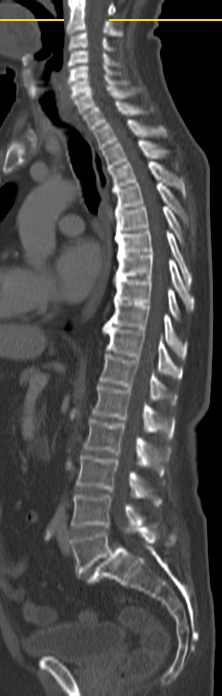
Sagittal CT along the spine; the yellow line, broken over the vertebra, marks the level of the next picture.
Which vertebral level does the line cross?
The line crosses the C2 vertebral body.
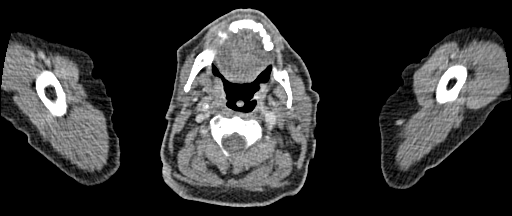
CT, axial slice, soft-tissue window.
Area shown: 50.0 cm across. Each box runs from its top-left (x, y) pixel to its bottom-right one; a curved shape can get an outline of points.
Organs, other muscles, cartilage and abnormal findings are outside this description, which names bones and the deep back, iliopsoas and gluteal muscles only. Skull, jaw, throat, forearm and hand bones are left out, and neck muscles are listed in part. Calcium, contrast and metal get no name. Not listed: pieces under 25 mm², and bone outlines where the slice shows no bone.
C2 vertebra at (211, 115) to (260, 142). Left humerus: (436, 65) to (466, 103). The right humerus is at (36, 71) to (65, 116).